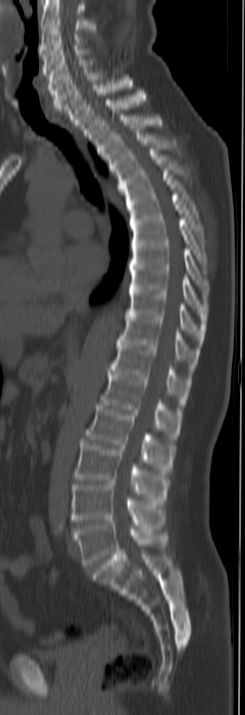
CT, curved sagittal reformat along the spine, bone window.
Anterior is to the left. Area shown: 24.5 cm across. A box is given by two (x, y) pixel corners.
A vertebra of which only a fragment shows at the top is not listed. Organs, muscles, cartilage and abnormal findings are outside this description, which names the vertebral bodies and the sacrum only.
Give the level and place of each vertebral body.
[{"structure": "C2", "location": "(41, 0)-(59, 29) (cut by the top edge)"}, {"structure": "C3", "location": "(41, 30)-(61, 49)"}, {"structure": "C4", "location": "(42, 45)-(63, 69)"}, {"structure": "C5", "location": "(49, 65)-(68, 84)"}, {"structure": "C6", "location": "(54, 80)-(74, 100)"}, {"structure": "C7", "location": "(67, 94)-(86, 115)"}, {"structure": "T1", "location": "(79, 110)-(99, 131)"}, {"structure": "T2", "location": "(91, 124)-(114, 146)"}, {"structure": "T3", "location": "(104, 143)-(126, 165)"}, {"structure": "T4", "location": "(116, 159)-(141, 181)"}, {"structure": "T5", "location": "(127, 179)-(153, 199)"}, {"structure": "T6", "location": "(131, 199)-(160, 221)"}, {"structure": "T7", "location": "(134, 220)-(167, 244)"}, {"structure": "T8", "location": "(132, 245)-(169, 264)"}, {"structure": "T9", "location": "(132, 270)-(168, 289)"}, {"structure": "T10", "location": "(130, 295)-(164, 319)"}, {"structure": "T11", "location": "(124, 320)-(161, 346)"}, {"structure": "T12", "location": "(114, 345)-(153, 379)"}, {"structure": "L1", "location": "(104, 378)-(144, 409)"}, {"structure": "L2", "location": "(90, 410)-(133, 444)"}, {"structure": "L3", "location": "(75, 445)-(121, 479)"}, {"structure": "L4", "location": "(73, 485)-(113, 519)"}, {"structure": "L5", "location": "(77, 525)-(117, 564)"}, {"structure": "sacrum and coccyx", "location": "(93, 550)-(190, 694)"}]